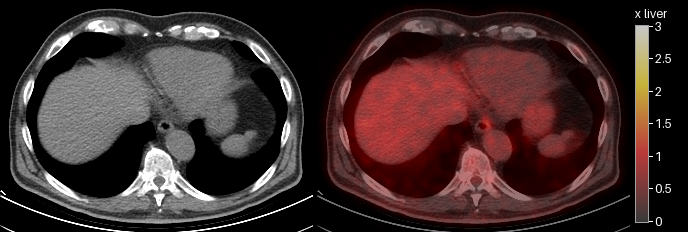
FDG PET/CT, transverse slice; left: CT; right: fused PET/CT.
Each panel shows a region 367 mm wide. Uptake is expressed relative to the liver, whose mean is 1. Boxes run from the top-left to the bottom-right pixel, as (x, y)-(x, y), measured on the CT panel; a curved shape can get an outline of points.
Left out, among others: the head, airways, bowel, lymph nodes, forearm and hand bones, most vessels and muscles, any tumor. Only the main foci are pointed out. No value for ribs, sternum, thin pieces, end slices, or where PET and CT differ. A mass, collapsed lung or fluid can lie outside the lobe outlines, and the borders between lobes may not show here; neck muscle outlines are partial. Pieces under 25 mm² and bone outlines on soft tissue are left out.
Level of the lung bases and upper abdomen.
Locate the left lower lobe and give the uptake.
Outline (261, 69) (269, 69) (275, 75) (286, 102) (286, 117) (280, 132) (277, 155) (259, 177) (239, 190) (225, 194) (207, 194) (198, 190) (187, 176) (188, 165) (197, 153) (196, 142) (189, 128) (194, 120) (201, 120) (204, 124) (204, 135) (228, 159) (245, 160) (256, 155) (274, 136) (278, 127) (278, 111) (253, 77) (253, 73); mean uptake 0.3 times the liver's.
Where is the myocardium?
At (178, 59)-(234, 115).
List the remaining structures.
Right lower lobe: outline (38, 77) (50, 78) (34, 113) (34, 132) (41, 149) (61, 164) (79, 166) (91, 163) (106, 154) (130, 127) (147, 122) (152, 125) (154, 136) (143, 143) (132, 181) (122, 191) (106, 196) (84, 194) (52, 176) (43, 167) (35, 153) (27, 119) (30, 97); mean uptake 0.4 times the liver's
Liver: (39, 63)-(147, 159); here 0.9 times the whole liver's mean
Right middle lobe: (39, 33)-(122, 77); mean uptake 0.2 times the liver's
Left ribs: (251, 44)-(269, 63) and (281, 78)-(290, 101) and (281, 122)-(289, 145) and (252, 166)-(274, 191) and outline (176, 172) (190, 186) (211, 199) (202, 199) (187, 192) (176, 183) (174, 179)
Spleen: (222, 131)-(255, 154); mean uptake 0.5 times the liver's
Right ribs: (46, 41)-(63, 58) and (24, 81)-(33, 103) and (23, 127)-(31, 150) and (124, 172)-(143, 194) and outline (47, 174) (83, 200) (76, 199) (60, 191) (50, 183) (46, 177)
Aorta: (165, 130)-(195, 160); mean uptake 0.7 times the liver's
Left deep back muscles: (163, 195)-(205, 212); mean uptake 0.3 times the liver's
Right ventricle: (151, 48)-(219, 98); mean uptake 0.6 times the liver's
Right deep back muscles: (116, 196)-(154, 210); mean uptake 0.3 times the liver's
Left upper lobe: (234, 42)-(256, 59)
Vertebrae (parts of two levels): (136, 149)-(182, 197) and (155, 194)-(163, 204); mean uptake 0.7 times the liver's
Stomach: (207, 97)-(237, 135); mean uptake 0.8 times the liver's
Inferior vena cava: (125, 105)-(148, 124); mean uptake 0.7 times the liver's